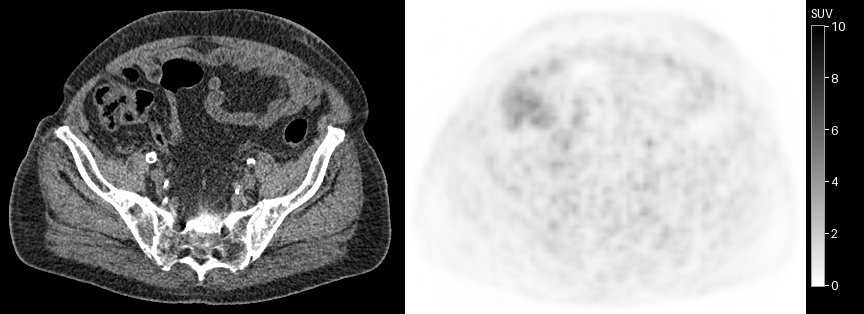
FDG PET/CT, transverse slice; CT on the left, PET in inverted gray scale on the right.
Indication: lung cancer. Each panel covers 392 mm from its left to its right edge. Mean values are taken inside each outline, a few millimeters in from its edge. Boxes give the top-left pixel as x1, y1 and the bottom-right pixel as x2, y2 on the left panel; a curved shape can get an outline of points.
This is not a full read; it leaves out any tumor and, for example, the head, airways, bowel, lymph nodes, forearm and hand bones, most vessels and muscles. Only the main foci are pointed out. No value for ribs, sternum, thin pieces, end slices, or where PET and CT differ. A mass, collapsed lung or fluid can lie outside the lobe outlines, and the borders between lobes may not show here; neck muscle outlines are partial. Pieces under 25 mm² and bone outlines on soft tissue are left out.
Pelvic level.
Outlined structures:
Left iliac artery: x1=247 y1=159 x2=254 y2=165
Right iliac artery: x1=146 y1=152 x2=155 y2=162
Left iliac vein: x1=241 y1=172 x2=255 y2=188
Right iliac vein: x1=150 y1=168 x2=163 y2=182
Left deep back muscles: x1=209 y1=269 x2=231 y2=287; SUVmean 0.9
Right deep back muscles: x1=169 y1=265 x2=194 y2=285; SUVmean 0.7
Left gluteus maximus: x1=246 y1=237 x2=345 y2=284; SUVmean 0.7
Right gluteus maximus: x1=46 y1=222 x2=162 y2=282; SUVmean 0.6
Left gluteus medius: x1=279 y1=154 x2=360 y2=241; SUVmean 0.9
Right gluteus medius: outline 46,156 51,157 58,176 79,199 123,223 126,232 110,235 62,221 42,190 39,163; SUVmean 0.8
Left gluteus minimus: outline 336,146 342,146 343,156 331,187 317,201 296,211 323,181 327,162; SUVmean 0.7
Right gluteus minimus: outline 56,143 65,148 75,170 109,203 112,211 90,202 67,178 53,155; SUVmean 0.7
Left iliopsoas: x1=253 y1=134 x2=325 y2=196; SUVmean 1.2
Right iliopsoas: x1=86 y1=142 x2=146 y2=190; SUVmean 1.2
Left ilium: outline 330,127 344,131 344,138 333,148 318,189 282,219 264,249 253,259 250,231 259,218 260,207 265,201 286,196 302,183; SUVmean 1.2
Right ilium: outline 64,125 87,148 95,166 111,184 147,199 147,209 156,228 150,252 142,250 116,208 85,183 70,148 56,134 56,130; SUVmean 1.3
Sacrum: x1=148 y1=204 x2=259 y2=279; SUVmean 1.1